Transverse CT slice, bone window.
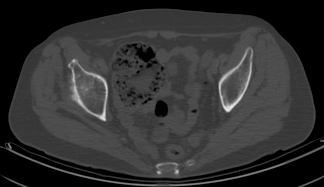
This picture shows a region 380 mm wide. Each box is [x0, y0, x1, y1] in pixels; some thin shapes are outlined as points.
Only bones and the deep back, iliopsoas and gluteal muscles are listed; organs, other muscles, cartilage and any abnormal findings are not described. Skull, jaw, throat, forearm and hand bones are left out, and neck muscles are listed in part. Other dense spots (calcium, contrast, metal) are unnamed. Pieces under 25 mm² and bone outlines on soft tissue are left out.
Pelvis.
Structures:
Left iliac bone: [218, 47, 253, 111]
Right iliac bone and acetabulum: [68, 59, 107, 120]
Coccyx or lowest sacrum: [156, 160, 193, 174]
Left gluteus maximus: outline 280,106 285,109 285,116 276,130 219,159 204,160 208,151 226,140 247,120
Right gluteus maximus: outline 39,107 116,141 137,157 144,168 139,169 125,160 57,136 42,123 38,115
Left gluteus medius: [238, 46, 286, 118]
Right gluteus medius: [31, 61, 60, 109]
Left gluteus minimus: outline 262,46 266,49 263,78 250,97 241,102 254,76 256,54
Right gluteus minimus: outline 56,58 60,60 69,95 79,109 67,104 61,95 53,71 53,61
Left iliopsoas muscle: [220, 32, 252, 72]
Right iliopsoas muscle: [65, 43, 100, 73]